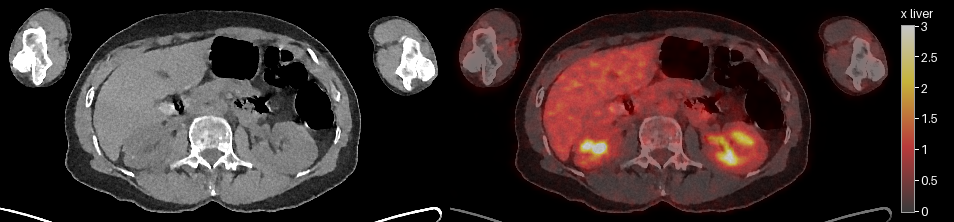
18F-FDG PET/CT, axial view; CT on the left, PET fused with CT on the right.
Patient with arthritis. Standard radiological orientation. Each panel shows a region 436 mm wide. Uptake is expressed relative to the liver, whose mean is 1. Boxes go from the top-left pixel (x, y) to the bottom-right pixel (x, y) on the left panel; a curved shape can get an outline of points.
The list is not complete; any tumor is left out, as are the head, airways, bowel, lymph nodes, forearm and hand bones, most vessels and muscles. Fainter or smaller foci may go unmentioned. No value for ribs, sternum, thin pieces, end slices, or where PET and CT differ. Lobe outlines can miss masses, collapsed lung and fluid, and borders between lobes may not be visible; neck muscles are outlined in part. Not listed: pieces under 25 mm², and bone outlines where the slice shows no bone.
Abdominal level.
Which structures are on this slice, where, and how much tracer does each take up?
[{"structure": "left kidney", "location": "(255, 121) to (317, 170)", "uptake": "about 1.4 x liver"}, {"structure": "right kidney", "location": "(124, 127) to (168, 167)", "uptake": "about 1.6 x liver"}, {"structure": "liver", "location": "(93, 41) to (209, 159)", "uptake": "here 1.0 times the whole liver's mean"}, {"structure": "pancreas", "location": "(193, 79) to (246, 98)", "uptake": "about 0.8 x liver"}, {"structure": "stomach with its contents", "location": "(207, 35) to (261, 78)", "uptake": "about 0.2 x liver"}, {"structure": "aorta", "location": "(210, 98) to (228, 113)", "uptake": "about 0.9 x liver"}, {"structure": "IVC", "location": "(187, 104) to (203, 113)"}, {"structure": "left paraspinal muscles", "location": "(220, 168) to (282, 202)", "uptake": "about 0.2 x liver"}, {"structure": "right paraspinal muscles", "location": "(141, 169) to (207, 201)", "uptake": "about 0.1 x liver"}, {"structure": "left psoas muscle", "location": "(235, 128) to (248, 154)"}, {"structure": "right psoas muscle", "location": "(174, 129) to (187, 156)", "uptake": "about 0.2 x liver"}, {"structure": "left humerus", "location": "(398, 38) to (421, 87)", "uptake": "about 0.1 x liver"}, {"structure": "right humerus", "location": "(23, 27) to (51, 83)", "uptake": "about 0.1 x liver"}, {"structure": "vertebra", "location": "(186, 116) to (251, 172)", "uptake": "about 0.5 x liver"}, {"structure": "right ribs", "location": "(86, 88) to (93, 105) and (94, 135) to (99, 153) and (121, 169) to (133, 176)"}, {"structure": "left ribs", "location": "(335, 128) to (339, 142) and (297, 171) to (308, 176)"}]
On PET there is increased uptake at (270, 145) to (286, 164) and (284, 133) to (302, 143), in or next to the left kidney (brightest of these: peak above the display maximum of 3 x liver). Increased uptake in or close to the right kidney lies at (131, 140) to (156, 154); peak above the display maximum of 3 x liver.